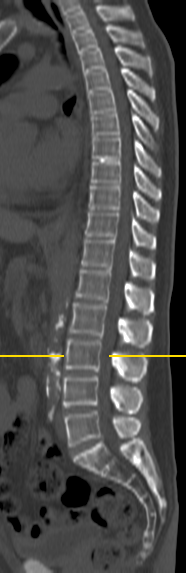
Sagittal CT along the spine; the yellow line, broken over the vertebra, marks the level of the next picture.
The line crosses the L3 vertebral body.
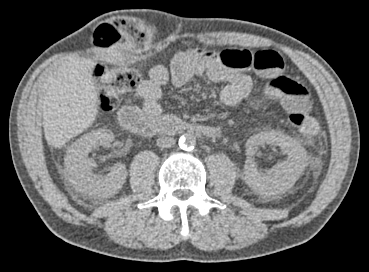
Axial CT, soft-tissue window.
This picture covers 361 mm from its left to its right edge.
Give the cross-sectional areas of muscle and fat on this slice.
Subcutaneous fat: 96 cm²
Visceral fat: 136 cm², mean density -70 HU
Skeletal muscle: 147 cm², mean density 30 HU